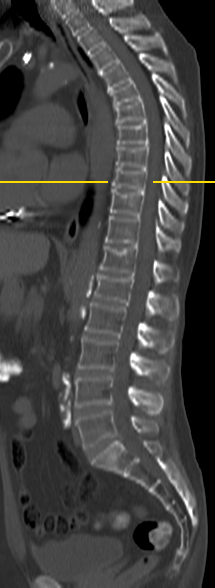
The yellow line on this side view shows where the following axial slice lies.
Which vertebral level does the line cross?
The line crosses the T9 vertebral body.
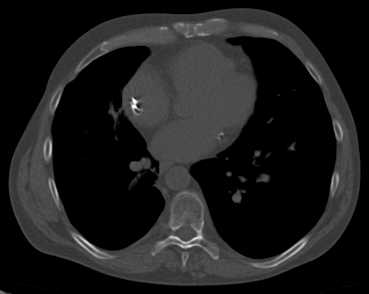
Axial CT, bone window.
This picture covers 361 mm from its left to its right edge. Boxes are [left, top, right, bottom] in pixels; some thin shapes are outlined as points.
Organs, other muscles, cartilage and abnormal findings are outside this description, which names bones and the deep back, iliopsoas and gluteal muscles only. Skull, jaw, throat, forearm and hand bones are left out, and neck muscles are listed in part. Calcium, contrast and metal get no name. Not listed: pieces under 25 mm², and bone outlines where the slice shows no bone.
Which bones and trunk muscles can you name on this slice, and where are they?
| Structure | Location |
|---|---|
| part of T8 | [181, 251, 188, 264] |
| T9 vertebra | outline 183,191 196,194 200,200 204,221 200,233 217,247 217,258 212,258 196,244 190,247 168,244 152,255 155,242 171,234 185,242 197,235 187,224 176,230 169,226 172,200 |
| left 6th rib | [306, 64, 321, 84] |
| left 7th rib | [332, 120, 342, 141] |
| left 8th rib | [331, 173, 337, 196] |
| left 9th rib | outline 305,237 307,240 304,246 276,266 252,266 251,264 271,261 |
| right 5th rib | outline 103,42 108,42 105,47 107,52 101,53 82,69 75,72 75,68 81,60 |
| right 6th rib | [49, 87, 62, 113] |
| right 7th rib | [44, 137, 51, 163] |
| right 8th rib | [49, 179, 59, 209] |
| right 9th rib | [72, 233, 116, 258] |
| sternum | [182, 23, 208, 37] |
| left deep back muscles | [189, 251, 240, 273] |
| right deep back muscles | [126, 250, 179, 269] |